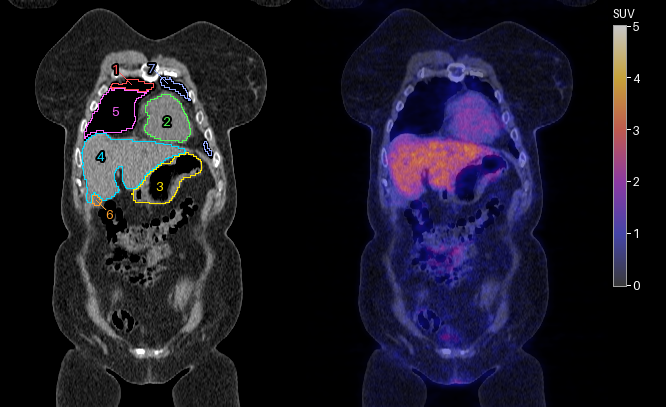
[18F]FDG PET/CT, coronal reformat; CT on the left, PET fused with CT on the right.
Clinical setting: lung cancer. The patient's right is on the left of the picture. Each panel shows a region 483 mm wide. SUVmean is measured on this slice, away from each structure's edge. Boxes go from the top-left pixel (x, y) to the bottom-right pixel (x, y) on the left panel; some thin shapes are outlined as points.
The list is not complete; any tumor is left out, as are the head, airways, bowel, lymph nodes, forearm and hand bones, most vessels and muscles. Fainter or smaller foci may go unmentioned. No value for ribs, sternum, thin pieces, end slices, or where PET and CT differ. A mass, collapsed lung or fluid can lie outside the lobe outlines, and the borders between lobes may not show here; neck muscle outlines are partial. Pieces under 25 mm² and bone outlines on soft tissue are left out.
The plane lies in the front part of the trunk.
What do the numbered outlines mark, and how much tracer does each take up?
1: right upper lobe
2: right ventricle, SUVmean 1.6
3: stomach, SUVmean 1.0
4: liver, SUVmean 2.6
5: right middle lobe, SUVmean 0.4
6: gallbladder
7: left upper lobe
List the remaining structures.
Left pubic bone near the pubic tubercle: (154, 351) to (162, 353)
Right pubic bone near the pubic tubercle: (131, 349) to (144, 353)
Sternum: (141, 62) to (160, 82)
Right ribs: (98, 86) to (106, 95) and (90, 101) to (96, 110) and (81, 120) to (85, 130) and (75, 148) to (80, 164)
Left ribs: (189, 90) to (193, 100) and (196, 113) to (202, 123) and (205, 129) to (211, 140) and (213, 152) to (219, 166)